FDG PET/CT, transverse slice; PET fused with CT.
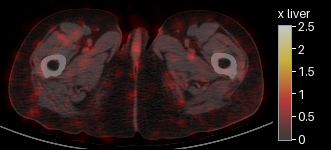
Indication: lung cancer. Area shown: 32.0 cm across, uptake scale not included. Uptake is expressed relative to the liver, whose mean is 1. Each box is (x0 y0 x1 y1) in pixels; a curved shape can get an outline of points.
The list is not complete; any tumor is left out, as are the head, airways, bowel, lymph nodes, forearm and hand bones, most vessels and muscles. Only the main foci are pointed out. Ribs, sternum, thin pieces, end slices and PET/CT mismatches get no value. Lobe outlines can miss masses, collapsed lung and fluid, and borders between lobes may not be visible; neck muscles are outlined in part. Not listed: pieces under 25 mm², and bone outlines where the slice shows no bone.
Level of the upper thighs, below the pelvic bones.
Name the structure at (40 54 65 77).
Right femur, mean uptake 0.1 times the liver's.
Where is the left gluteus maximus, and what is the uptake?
At (186 81 231 113); mean uptake 0.1 times the liver's.
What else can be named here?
Right gluteus maximus: (35 82 77 115); mean uptake 0.1 times the liver's
Left femur: (211 52 236 78); mean uptake 0.1 times the liver's